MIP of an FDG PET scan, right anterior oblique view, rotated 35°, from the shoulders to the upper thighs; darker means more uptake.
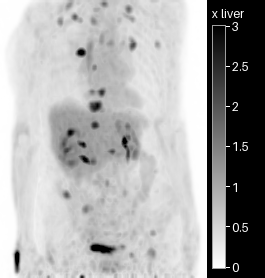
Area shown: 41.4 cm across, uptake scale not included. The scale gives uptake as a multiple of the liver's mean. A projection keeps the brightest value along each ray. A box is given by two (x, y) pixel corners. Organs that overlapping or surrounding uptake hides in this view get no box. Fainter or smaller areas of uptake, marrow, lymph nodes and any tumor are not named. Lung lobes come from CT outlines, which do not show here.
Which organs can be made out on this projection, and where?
The liver is at (46, 103)-(147, 183), projected value about 1.0 x the liver's mean. Left kidney (109, 117)-(144, 165): peak above 3 times the liver's mean, the top of the scale. Right kidney, (53, 124)-(90, 173), peak above 3 times the liver's mean, the top of the scale. Urinary bladder, (89, 242)-(126, 255), peak above 3 times the liver's mean, the top of the scale.
A focus of increased uptake lies in or next to an elbow, forearm or hand, at (13, 249)-(20, 270); peak above 3 times the liver's mean, the top of the scale. Focal uptake in the right lung field, in or next to the right upper lobe, at (74, 48)-(86, 58): peak above 3 times the liver's mean, the top of the scale. There is a focus of increased uptake over the spine (peak above 3 times the liver's mean, the top of the scale), at (89, 99)-(101, 110). A focus of increased uptake lies over the spine, at (98, 87)-(105, 95); peak uptake 2.5 times the liver's mean. A focus of increased uptake lies over the spine, at (91, 122)-(99, 128); peak uptake 2.5 times the liver's mean. There is a focus of increased uptake in the left lung field, in or next to the left upper lobe (peak uptake 2.1 times the liver's mean), at (129, 39)-(137, 50). At the edge of a vertebra, degenerative change or muscle can take up FDG; infection, inflammation or a tumor can look the same.